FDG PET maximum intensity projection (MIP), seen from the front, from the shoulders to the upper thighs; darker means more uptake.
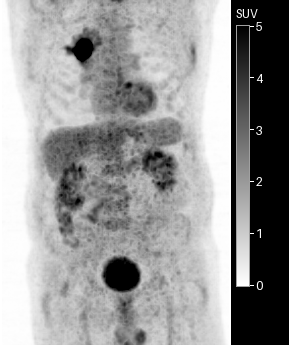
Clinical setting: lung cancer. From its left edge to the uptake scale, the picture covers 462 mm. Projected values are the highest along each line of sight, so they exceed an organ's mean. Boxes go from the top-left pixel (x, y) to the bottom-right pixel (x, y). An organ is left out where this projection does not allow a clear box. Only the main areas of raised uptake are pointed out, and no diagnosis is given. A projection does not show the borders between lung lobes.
Organs that stand out:
- Heart: (87, 68) to (162, 121); peak above SUV 5, the top of the scale
- Spleen: (135, 116) to (185, 149); projected value about SUV 2.4
- Liver: (40, 119) to (148, 186); projected value about SUV 2.9
- Left kidney: (139, 146) to (181, 198); peak above SUV 5, the top of the scale
- Right kidney: (55, 155) to (90, 212); peak above SUV 5, the top of the scale
- Urinary bladder: (102, 257) to (140, 293); peak above SUV 5, the top of the scale
Increased uptake in the right lung field, in or next to the right upper lobe covers (65, 32) to (101, 65) (peak above SUV 5, the top of the scale). There is a focus of increased uptake in the chest, left of the midline (peak SUV 3.7 in this picture), at (116, 67) to (123, 87).